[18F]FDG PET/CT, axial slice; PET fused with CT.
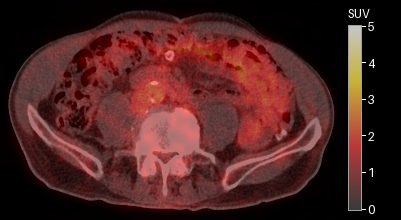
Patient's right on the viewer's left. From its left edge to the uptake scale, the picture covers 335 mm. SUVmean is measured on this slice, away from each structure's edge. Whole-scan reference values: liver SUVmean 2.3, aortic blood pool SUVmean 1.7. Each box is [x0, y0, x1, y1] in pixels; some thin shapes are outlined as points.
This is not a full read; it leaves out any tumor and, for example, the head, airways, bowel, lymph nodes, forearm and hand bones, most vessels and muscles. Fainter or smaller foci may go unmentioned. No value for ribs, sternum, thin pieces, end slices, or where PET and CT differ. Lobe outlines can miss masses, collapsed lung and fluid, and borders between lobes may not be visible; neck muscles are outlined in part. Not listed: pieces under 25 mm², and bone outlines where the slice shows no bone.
Level of the iliac crests.
[{"structure": "aorta", "location": "[152, 87, 159, 95]"}, {"structure": "inferior vena cava", "location": "[132, 91, 149, 106]"}, {"structure": "left deep back muscles", "location": "[172, 176, 216, 203]", "uptake": "SUVmean 0.7"}, {"structure": "right deep back muscles", "location": "[106, 171, 159, 203]", "uptake": "SUVmean 0.7"}, {"structure": "left gluteus medius", "location": "[244, 153, 299, 183]", "uptake": "SUVmean 0.6"}, {"structure": "right gluteus medius", "location": "[57, 150, 79, 166]"}, {"structure": "left psoas", "location": "[198, 104, 236, 147]", "uptake": "SUVmean 0.6"}, {"structure": "left iliacus", "location": "[237, 147, 276, 158]"}, {"structure": "right psoas", "location": "[97, 94, 134, 144]", "uptake": "SUVmean 0.8"}, {"structure": "right iliacus", "location": "[61, 134, 94, 150]"}, {"structure": "left ilium", "location": "outline 314,117 319,120 320,135 313,147 287,153 255,167 236,186 224,190 221,181 229,165 266,156 291,144", "uptake": "SUVmean 0.8"}, {"structure": "right ilium", "location": "outline 29,102 53,133 100,160 100,178 97,180 90,175 65,150 46,143 30,126 27,116", "uptake": "SUVmean 0.9"}, {"structure": "vertebrae (parts of two levels)", "location": "outline 177,108 194,117 199,127 197,143 201,150 214,157 214,161 195,163 188,173 183,172 177,161 170,164 164,193 163,171 157,159 149,159 140,173 136,156 115,153 137,147 141,128 152,114 160,111 173,113 and [144, 162, 154, 175] and [172, 162, 180, 173]", "uptake": "SUVmean 1.1"}]